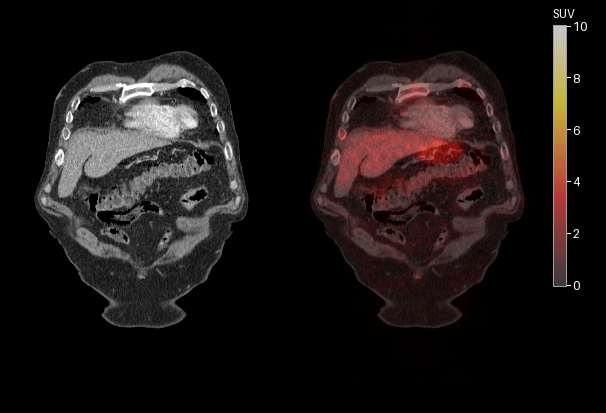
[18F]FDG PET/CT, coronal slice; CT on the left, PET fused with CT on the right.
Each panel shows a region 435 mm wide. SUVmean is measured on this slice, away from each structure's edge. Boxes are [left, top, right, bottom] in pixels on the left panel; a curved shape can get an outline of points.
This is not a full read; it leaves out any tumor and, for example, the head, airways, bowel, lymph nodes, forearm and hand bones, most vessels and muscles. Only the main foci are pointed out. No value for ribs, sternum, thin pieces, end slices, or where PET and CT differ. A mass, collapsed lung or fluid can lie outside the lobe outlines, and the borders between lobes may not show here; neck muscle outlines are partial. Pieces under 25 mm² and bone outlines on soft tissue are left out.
The plane lies in the front part of the trunk.
Anatomy and uptake:
- Liver: [58, 131, 156, 196]; mean SUV 2.1
- Middle lobe of the right lung: [79, 96, 98, 105]
- Upper lobe of the left lung: [179, 88, 205, 99]
- Heart muscle: [173, 104, 198, 130]; mean SUV 1.1, below the liver
- Left ventricle: [184, 114, 191, 123]
- Right ventricle: [127, 99, 180, 138]; mean SUV 1.4, below the liver
- Sternum: [121, 82, 152, 100]
- Right ribs: [71, 98, 79, 108] and [66, 111, 71, 121] and [62, 127, 69, 138] and [55, 149, 62, 161]
- Left ribs: [201, 88, 208, 97] and [210, 104, 216, 115] and [217, 122, 223, 130] and [224, 141, 231, 157]